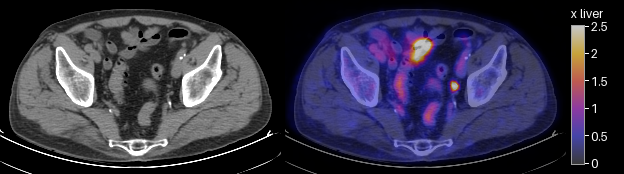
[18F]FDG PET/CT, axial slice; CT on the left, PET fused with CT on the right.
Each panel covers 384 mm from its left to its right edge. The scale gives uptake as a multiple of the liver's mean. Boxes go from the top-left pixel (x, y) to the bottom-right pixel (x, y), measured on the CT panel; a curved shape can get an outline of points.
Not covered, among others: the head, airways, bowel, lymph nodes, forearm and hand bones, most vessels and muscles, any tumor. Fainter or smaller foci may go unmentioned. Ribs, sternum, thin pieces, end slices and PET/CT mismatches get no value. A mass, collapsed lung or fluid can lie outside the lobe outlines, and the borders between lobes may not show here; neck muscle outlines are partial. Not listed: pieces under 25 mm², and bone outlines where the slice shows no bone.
Pelvis.
[{"structure": "left external iliac artery", "location": "(175, 50) to (185, 60)"}, {"structure": "right external iliac artery", "location": "(85, 44) to (92, 52)"}, {"structure": "left external iliac vein", "location": "(171, 60) to (179, 77)"}, {"structure": "right external iliac vein", "location": "(91, 51) to (100, 62)"}, {"structure": "left gluteus maximus", "location": "(170, 103) to (256, 148)", "uptake": "mean uptake 0.3 times the liver's"}, {"structure": "right gluteus maximus", "location": "(20, 105) to (106, 151)", "uptake": "mean uptake 0.3 times the liver's"}, {"structure": "left gluteus medius", "location": "(207, 54) to (258, 108)", "uptake": "mean uptake 0.2 times the liver's"}, {"structure": "right gluteus medius", "location": "(19, 56) to (54, 107)", "uptake": "mean uptake 0.3 times the liver's"}, {"structure": "left gluteus minimus", "location": "outline (230, 48) (237, 53) (234, 77) (214, 99) (207, 102) (207, 98) (225, 72) (226, 51)", "uptake": "mean uptake 0.2 times the liver's"}, {"structure": "right gluteus minimus", "location": "outline (44, 49) (49, 52) (52, 77) (66, 93) (68, 99) (53, 92) (40, 76) (39, 55)", "uptake": "mean uptake 0.3 times the liver's"}, {"structure": "left iliopsoas", "location": "(180, 34) to (219, 71)", "uptake": "mean uptake 0.3 times the liver's"}, {"structure": "right iliopsoas", "location": "(55, 36) to (92, 71)", "uptake": "mean uptake 0.4 times the liver's"}, {"structure": "left ilium", "location": "(182, 45) to (221, 106)", "uptake": "mean uptake 0.4 times the liver's"}, {"structure": "right ilium", "location": "(55, 47) to (93, 106)", "uptake": "mean uptake 0.6 times the liver's"}, {"structure": "sacrum", "location": "(109, 139) to (166, 155)", "uptake": "mean uptake 0.4 times the liver's"}]
There is also increased uptake at (166, 82) to (172, 89) (peak over 2.5 x liver, where the scale ends), outside the named organs. Uptake is also increased at (128, 39) to (145, 61) (peak over 2.5 x liver, where the scale ends).